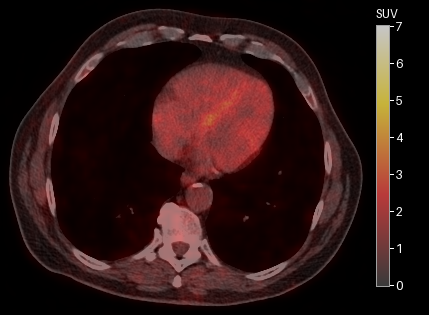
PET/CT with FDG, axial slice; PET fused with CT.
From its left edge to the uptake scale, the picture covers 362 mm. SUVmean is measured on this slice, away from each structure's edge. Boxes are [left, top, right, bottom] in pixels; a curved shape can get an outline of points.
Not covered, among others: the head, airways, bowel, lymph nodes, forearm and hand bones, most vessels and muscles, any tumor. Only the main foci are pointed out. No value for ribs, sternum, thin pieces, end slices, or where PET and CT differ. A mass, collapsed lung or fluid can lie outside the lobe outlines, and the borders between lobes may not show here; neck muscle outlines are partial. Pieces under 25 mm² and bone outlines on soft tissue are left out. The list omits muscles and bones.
Thoracic level.
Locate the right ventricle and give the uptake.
At [174, 64, 251, 126]; SUVmean 1.6.
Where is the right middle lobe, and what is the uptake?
At [58, 42, 199, 130]; SUVmean 0.3.
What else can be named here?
Right lower lobe: [52, 125, 181, 258]; SUVmean 0.3
Right atrium: [149, 93, 197, 156]; SUVmean 1.7
Left lower lobe: [206, 134, 324, 270]; SUVmean 0.4
Aorta: [186, 184, 213, 210]; SUVmean 1.2
Left ventricle: [202, 85, 268, 161]; SUVmean 1.8
Left atrium: [192, 139, 221, 170]; SUVmean 1.5
Left upper lobe: outline 245,54 273,62 291,77 316,117 321,133 295,136 263,150 277,120 277,94 268,79 256,67 246,63; SUVmean 0.3
Myocardium: outline 251,77 262,79 273,88 276,120 267,143 253,160 237,169 225,169 222,162 244,154 262,135 269,115 268,91 261,84 251,84 234,97 224,115 209,124 201,136 198,135 198,125 232,87; SUVmean 2.4